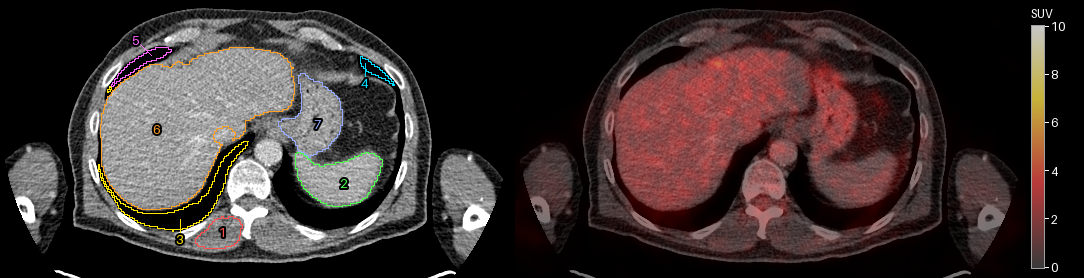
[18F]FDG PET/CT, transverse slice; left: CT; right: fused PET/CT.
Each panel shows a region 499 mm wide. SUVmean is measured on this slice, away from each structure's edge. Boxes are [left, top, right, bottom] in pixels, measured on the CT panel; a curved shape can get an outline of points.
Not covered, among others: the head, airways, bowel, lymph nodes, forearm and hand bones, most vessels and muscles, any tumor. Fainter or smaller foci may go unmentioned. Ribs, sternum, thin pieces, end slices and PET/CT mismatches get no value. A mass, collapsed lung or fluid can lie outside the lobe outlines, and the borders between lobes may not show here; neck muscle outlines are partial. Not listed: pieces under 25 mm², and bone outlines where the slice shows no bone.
Level of the lung bases and upper abdomen.
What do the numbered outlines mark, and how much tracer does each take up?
1: right paraspinal muscles, mean SUV 0.7
2: spleen, mean SUV 1.2
3: lower lobe of the right lung, mean SUV 0.4
4: upper lobe of the left lung
5: middle lobe of the right lung
6: liver, mean SUV 2.1
7: stomach with its contents, mean SUV 2.1
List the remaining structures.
Lower lobe of the left lung: outline 284,155 287,156 285,174 288,188 300,203 312,209 345,210 360,206 382,195 393,181 387,194 367,217 351,225 318,228 297,220 275,189 274,176 283,165 and [395, 96, 404, 174]; mean SUV 0.3
Aorta: [254, 139, 282, 165]; mean SUV 1.7
IVC: [214, 127, 234, 143]
Left paraspinal muscles: [254, 216, 305, 249]; mean SUV 0.6
Left humerus: [463, 204, 489, 230]; mean SUV 0.3
Right humerus: [16, 196, 34, 222]; mean SUV 0.5
Vertebra: [228, 159, 270, 198] and outline 234,207 239,207 244,212 251,212 254,209 267,210 267,214 258,215 251,221 250,237 244,237 244,219 231,211; mean SUV 1.6
Right ribs: [103, 62, 120, 85] and [91, 112, 99, 132] and [89, 159, 97, 181] and [117, 212, 142, 229] and [177, 224, 202, 238]
Left ribs: [385, 64, 404, 88] and [405, 113, 411, 135] and [395, 161, 407, 188] and [352, 213, 377, 232] and [295, 225, 325, 238]